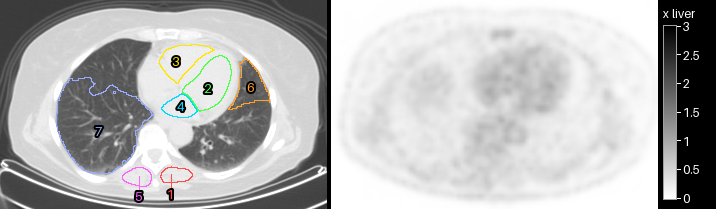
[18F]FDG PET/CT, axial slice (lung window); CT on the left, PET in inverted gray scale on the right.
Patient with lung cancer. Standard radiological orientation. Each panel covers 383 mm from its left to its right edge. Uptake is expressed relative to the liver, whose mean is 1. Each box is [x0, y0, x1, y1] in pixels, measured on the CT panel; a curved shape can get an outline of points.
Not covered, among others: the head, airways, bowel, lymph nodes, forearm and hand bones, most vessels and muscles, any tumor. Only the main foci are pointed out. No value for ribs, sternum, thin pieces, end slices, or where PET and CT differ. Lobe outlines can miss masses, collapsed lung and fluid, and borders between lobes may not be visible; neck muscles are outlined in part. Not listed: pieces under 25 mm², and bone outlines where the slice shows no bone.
The slice passes through the chest.
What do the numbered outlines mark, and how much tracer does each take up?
1: left deep back muscles, mean uptake 0.4 times the liver's
2: left ventricle, mean uptake 0.7 times the liver's
3: right ventricle, mean uptake 0.7 times the liver's
4: left atrium, mean uptake 0.6 times the liver's
5: right deep back muscles, mean uptake 0.5 times the liver's
6: left upper lobe, mean uptake 0.2 times the liver's
7: right lower lobe, mean uptake 0.3 times the liver's
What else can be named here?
Left lower lobe: [179, 101, 270, 171]; mean uptake 0.2 times the liver's
Right middle lobe: [70, 39, 151, 97]; mean uptake 0.2 times the liver's
Myocardium: outline 215,50 226,51 232,56 237,68 237,82 227,106 220,113 205,117 199,112 217,105 228,89 232,75 228,58 222,54 215,55 181,89 179,82 199,59
Right atrium: [138, 61, 176, 103]; mean uptake 0.7 times the liver's
Aorta: [169, 122, 191, 145]; mean uptake 0.7 times the liver's
Left scapula: [273, 140, 283, 150]
Sternum: [156, 29, 180, 39]
Vertebrae (parts of three levels): [139, 126, 165, 160] and [160, 150, 167, 159] and [142, 159, 170, 172] and [154, 180, 157, 185]
Right ribs: [71, 51, 90, 70] and [54, 83, 61, 101] and [50, 119, 60, 147] and [124, 147, 140, 167] and [79, 172, 105, 182]
Left ribs: [242, 53, 261, 71] and [270, 90, 275, 108] and [263, 125, 274, 148] and [168, 144, 178, 156] and [204, 168, 238, 178]